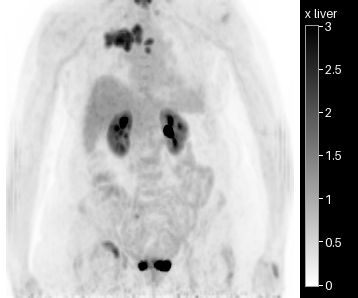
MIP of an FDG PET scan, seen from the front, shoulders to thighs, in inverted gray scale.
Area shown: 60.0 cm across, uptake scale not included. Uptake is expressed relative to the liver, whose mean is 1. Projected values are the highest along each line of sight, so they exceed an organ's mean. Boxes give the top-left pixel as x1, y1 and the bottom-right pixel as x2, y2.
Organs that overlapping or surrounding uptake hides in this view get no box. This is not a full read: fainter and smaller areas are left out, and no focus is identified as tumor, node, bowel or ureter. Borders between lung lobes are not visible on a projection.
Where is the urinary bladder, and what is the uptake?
At x1=132 y1=257 x2=172 y2=273; peak above 3 times the liver's mean, the top of the scale.
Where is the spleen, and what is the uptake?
At x1=165 y1=88 x2=204 y2=115; projected value about 0.8 x the liver's mean.
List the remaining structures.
Right kidney: x1=104 y1=110 x2=134 y2=158; peak above 3 times the liver's mean, the top of the scale
Liver: x1=84 y1=74 x2=180 y2=155; projected value about 1.1 x the liver's mean
Left kidney: x1=157 y1=107 x2=188 y2=155; peak above 3 times the liver's mean, the top of the scale
Increased uptake in the chest, right of the midline covers x1=103 y1=27 x2=134 y2=52 (peak above 3 times the liver's mean, the top of the scale). A focus of increased uptake lies in the chest, near the midline, at x1=130 y1=24 x2=142 y2=45; peak uptake 2.7 times the liver's mean. There is a focus of increased uptake in the lower neck, near the midline (peak uptake 2.4 times the liver's mean), at x1=133 y1=0 x2=152 y2=8. Focal uptake over the spine, at x1=144 y1=37 x2=153 y2=45: peak uptake 2.4 times the liver's mean. Focal uptake in the chest, near the midline, at x1=144 y1=46 x2=149 y2=53: peak uptake 2.2 times the liver's mean. At the edge of a vertebra, degenerative change or muscle can take up FDG; infection, inflammation or a tumor can look the same.